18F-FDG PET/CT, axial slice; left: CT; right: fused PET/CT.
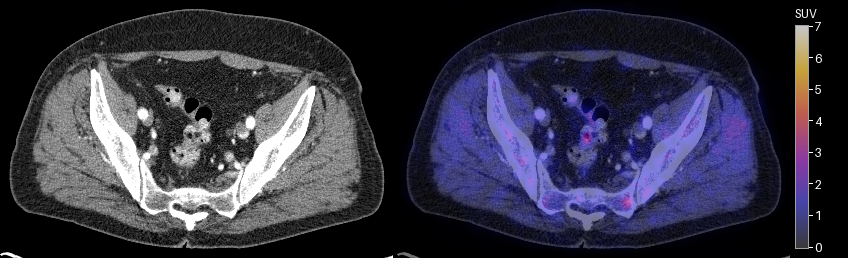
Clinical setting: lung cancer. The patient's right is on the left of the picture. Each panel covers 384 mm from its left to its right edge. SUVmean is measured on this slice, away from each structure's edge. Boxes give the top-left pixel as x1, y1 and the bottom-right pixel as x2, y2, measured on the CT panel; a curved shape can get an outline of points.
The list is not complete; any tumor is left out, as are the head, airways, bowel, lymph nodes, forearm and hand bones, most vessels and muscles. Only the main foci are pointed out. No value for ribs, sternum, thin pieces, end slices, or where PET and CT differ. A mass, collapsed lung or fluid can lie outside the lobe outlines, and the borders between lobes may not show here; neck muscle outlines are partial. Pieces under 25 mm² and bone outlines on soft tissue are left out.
Pelvic level.
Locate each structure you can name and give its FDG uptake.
| Structure | Location | Uptake |
|---|---|---|
| left external iliac artery | x1=245 y1=116 x2=255 y2=127 | - |
| right external iliac artery | x1=138 y1=108 x2=147 y2=118 | - |
| left external iliac vein | x1=236 y1=122 x2=249 y2=138 | - |
| right iliac vein | x1=144 y1=115 x2=152 y2=124 | - |
| left paraspinal muscles | x1=204 y1=218 x2=221 y2=229 | - |
| right paraspinal muscles | x1=158 y1=215 x2=181 y2=226 | - |
| left gluteus maximus | x1=234 y1=179 x2=350 y2=231 | mean SUV 0.9 |
| right gluteus maximus | outline 37,150 43,150 54,161 132,201 143,215 143,223 127,223 48,192 37,180 | mean SUV 0.8 |
| left gluteus medius | x1=276 y1=105 x2=354 y2=186 | mean SUV 1.4 |
| right gluteus medius | x1=41 y1=79 x2=113 y2=177 | mean SUV 1.2 |
| left gluteus minimus | outline 318,96 332,99 334,107 315,143 303,154 291,158 291,153 310,129 313,104 | mean SUV 1.0 |
| right gluteus minimus | x1=74 y1=75 x2=101 y2=147 | mean SUV 1.0 |
| left iliopsoas muscle | x1=256 y1=79 x2=307 y2=138 | mean SUV 1.0 |
| right iliopsoas muscle | x1=99 y1=67 x2=135 y2=130 | mean SUV 1.0 |
| left iliac bone | outline 310,87 314,87 314,97 303,138 272,177 241,204 239,188 245,168 253,160 259,145 281,129 | mean SUV 1.4 |
| right iliac bone | x1=90 y1=70 x2=140 y2=195 | mean SUV 1.5 |
| sacrum | outline 142,161 153,183 162,192 200,188 208,193 223,193 241,175 235,195 240,204 235,214 232,217 219,214 212,203 184,206 183,212 187,215 207,213 206,217 193,222 192,229 188,229 184,220 171,215 171,210 181,207 175,201 166,211 151,214 141,204 144,194 | mean SUV 1.6 |